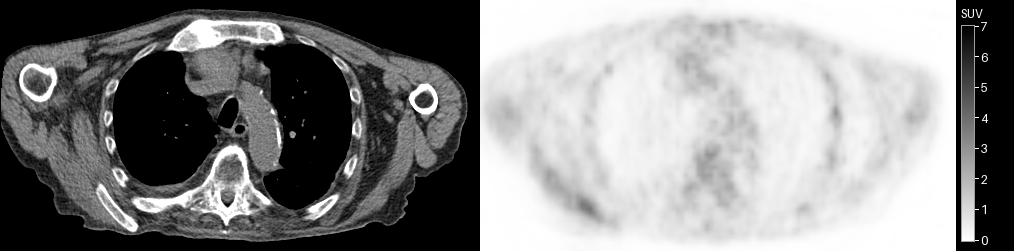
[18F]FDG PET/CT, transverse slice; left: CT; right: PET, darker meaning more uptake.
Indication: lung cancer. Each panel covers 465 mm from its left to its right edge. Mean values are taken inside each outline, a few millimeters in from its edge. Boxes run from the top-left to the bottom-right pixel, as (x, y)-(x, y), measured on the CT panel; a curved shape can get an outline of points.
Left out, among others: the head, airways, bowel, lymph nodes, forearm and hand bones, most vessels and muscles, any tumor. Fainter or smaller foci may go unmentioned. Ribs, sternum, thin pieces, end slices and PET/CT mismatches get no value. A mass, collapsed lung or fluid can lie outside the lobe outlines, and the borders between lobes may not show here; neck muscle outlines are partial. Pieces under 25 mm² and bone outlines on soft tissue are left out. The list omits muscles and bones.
Chest.
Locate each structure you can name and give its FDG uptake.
The left lower lobe is at (264, 170)-(327, 207), SUVmean 0.5. Left upper lobe, (264, 46)-(350, 182), SUVmean 0.4. Right upper lobe (114, 52)-(217, 185): SUVmean 0.4. The aorta is at (240, 89)-(280, 170), SUVmean 1.4.
A focus of increased uptake lies in the chest, right of the midline, next to the right scapula, at (98, 199)-(111, 215); peak SUV 3.6 in this picture.